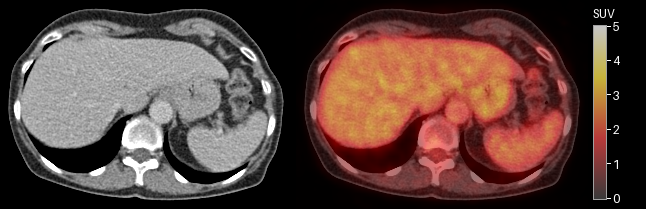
18F-FDG PET/CT, axial slice; CT on the left, PET fused with CT on the right.
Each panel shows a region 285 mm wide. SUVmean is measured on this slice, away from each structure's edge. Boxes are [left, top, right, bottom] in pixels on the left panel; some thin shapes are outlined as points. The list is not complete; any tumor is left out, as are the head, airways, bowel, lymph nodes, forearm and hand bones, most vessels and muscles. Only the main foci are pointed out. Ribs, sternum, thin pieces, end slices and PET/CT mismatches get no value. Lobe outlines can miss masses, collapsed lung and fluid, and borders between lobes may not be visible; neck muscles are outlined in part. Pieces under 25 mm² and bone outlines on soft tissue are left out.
Lower chest and upper abdomen.
Liver [22, 38, 227, 146]: SUVmean 2.5. Left lower lobe at outline 165,136 171,155 189,169 214,175 236,172 215,182 188,180 169,162 165,152. Right lower lobe outline 123,118 127,118 115,154 107,163 90,171 60,168 34,143 48,150 81,149 104,138: SUVmean 0.7, well below the liver. The spleen is at [186, 110, 265, 171], SUVmean 2.1, below the liver. The stomach is at [162, 76, 221, 121], SUVmean 2.5, similar to the liver. The aorta is at [149, 101, 171, 123], SUVmean 2.0, below the liver. Inferior vena cava at [120, 101, 125, 106]. Portal and splenic vein at [217, 121, 222, 132]. The left deep back muscles are at [145, 169, 190, 191], SUVmean 0.8. Right deep back muscles, [96, 166, 135, 186], SUVmean 0.8. Vertebra: [122, 119, 161, 149] and [123, 159, 156, 183]. Right ribs at [42, 33, 59, 43] and [22, 61, 31, 72] and [14, 101, 19, 118] and [42, 156, 61, 172] and [91, 167, 104, 174]. Left ribs: [240, 49, 256, 60] and [262, 81, 270, 92] and [268, 118, 273, 135] and [223, 170, 244, 183] and [174, 172, 187, 182].